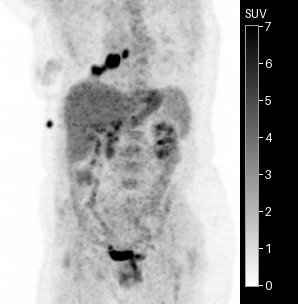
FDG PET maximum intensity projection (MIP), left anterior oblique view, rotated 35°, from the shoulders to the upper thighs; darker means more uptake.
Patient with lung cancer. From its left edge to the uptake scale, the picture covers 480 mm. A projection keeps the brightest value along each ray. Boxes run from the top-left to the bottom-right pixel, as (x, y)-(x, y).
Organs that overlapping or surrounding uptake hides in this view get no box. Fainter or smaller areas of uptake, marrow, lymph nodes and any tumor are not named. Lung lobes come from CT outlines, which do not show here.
The liver is at (62, 78)-(154, 163), projected value about SUV 3.7. Spleen (151, 84)-(193, 142): projected value about SUV 2.6. Left kidney (148, 116)-(181, 162): peak above SUV 7, the top of the scale. Right kidney, (95, 111)-(128, 162), peak SUV 6.9 in this picture. The urinary bladder is at (104, 245)-(137, 264), peak above SUV 7, the top of the scale.
An area of increased uptake lies in the chest, right of the midline, covering (90, 53)-(121, 76); peak above SUV 7, the top of the scale. There is a focus of increased uptake in the chest, near the midline (peak above SUV 7, the top of the scale), at (120, 48)-(130, 58).
Further increased uptake at (128, 254)-(144, 276), (46, 120)-(52, 127) and (121, 273)-(128, 280) (brightest of these: peak above SUV 7, the top of the scale) lies outside the named organs, though on this projection it may overlap them.